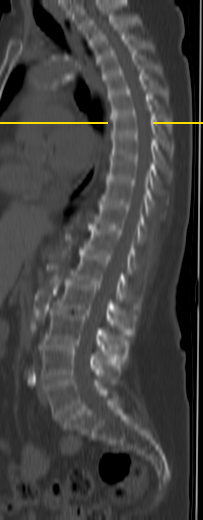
The yellow line on this side view shows where the following axial slice lies.
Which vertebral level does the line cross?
The line runs through the body of T7.
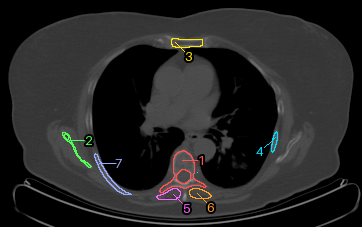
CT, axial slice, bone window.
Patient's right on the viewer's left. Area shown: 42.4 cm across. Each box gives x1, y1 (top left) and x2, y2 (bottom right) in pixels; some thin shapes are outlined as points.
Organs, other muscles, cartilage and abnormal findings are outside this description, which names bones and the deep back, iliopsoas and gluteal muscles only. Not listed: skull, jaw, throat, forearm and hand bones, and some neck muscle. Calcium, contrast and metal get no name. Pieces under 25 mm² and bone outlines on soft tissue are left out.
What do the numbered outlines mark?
1: T7 vertebra
2: right scapula
3: sternum
4: left 7th rib
5: right deep back muscles
6: left deep back muscles
7: right 7th rib
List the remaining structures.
Part of T6: x1=183 y1=191 x2=185 y2=200
Left 4th rib: x1=250 y1=60 x2=265 y2=75
Left 5th rib: x1=272 y1=83 x2=279 y2=94
Left 6th rib: x1=278 y1=101 x2=283 y2=115
Right 4th rib: x1=105 y1=49 x2=122 y2=63
Right 5th rib: x1=88 y1=80 x2=95 y2=94
Right 6th rib: x1=86 y1=111 x2=91 y2=130
Left scapula: x1=277 y1=134 x2=299 y2=161